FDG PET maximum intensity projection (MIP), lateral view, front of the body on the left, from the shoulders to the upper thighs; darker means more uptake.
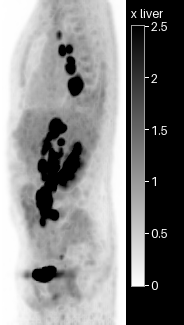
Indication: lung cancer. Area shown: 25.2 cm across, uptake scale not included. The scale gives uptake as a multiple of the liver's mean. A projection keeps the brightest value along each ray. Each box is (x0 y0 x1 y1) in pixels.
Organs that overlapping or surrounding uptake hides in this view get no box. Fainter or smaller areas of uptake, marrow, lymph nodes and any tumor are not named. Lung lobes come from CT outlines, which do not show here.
Visible uptake, head to foot:
Heart: (25 64 72 112); peak uptake 1.1 times the liver's mean
Urinary bladder: (28 264 62 285); peak above 2.5 times the liver's mean, the top of the scale
Kidney region: (51 137 90 195); peak above 2.5 times the liver's mean, the top of the scale
Increased uptake at the level of the lower chest or upper abdomen covers (40 119 64 155) (peak above 2.5 times the liver's mean, the top of the scale). There is a focus of increased uptake at the level of the chest (peak above 2.5 times the liver's mean, the top of the scale), at (66 72 85 98). Focal uptake at the level of the chest, at (64 55 76 75): peak above 2.5 times the liver's mean, the top of the scale. There is a focus of increased uptake at the level of the chest (peak above 2.5 times the liver's mean, the top of the scale), at (58 44 66 58). Focal uptake at the level of the chest, at (65 42 74 54): peak above 2.5 times the liver's mean, the top of the scale. Focal uptake at the level of the chest, at (55 29 62 40): peak uptake 2.4 times the liver's mean.
There is also increased uptake at (37 147 60 193) and (35 182 59 228) on this projection (highest among them: peak above 2.5 times the liver's mean, the top of the scale).